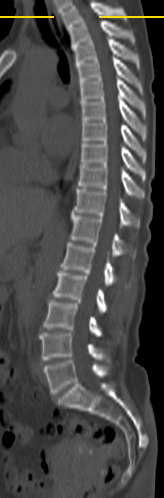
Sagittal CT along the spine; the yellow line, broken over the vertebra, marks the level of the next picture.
Level: T2.
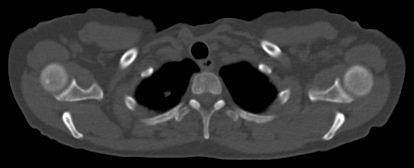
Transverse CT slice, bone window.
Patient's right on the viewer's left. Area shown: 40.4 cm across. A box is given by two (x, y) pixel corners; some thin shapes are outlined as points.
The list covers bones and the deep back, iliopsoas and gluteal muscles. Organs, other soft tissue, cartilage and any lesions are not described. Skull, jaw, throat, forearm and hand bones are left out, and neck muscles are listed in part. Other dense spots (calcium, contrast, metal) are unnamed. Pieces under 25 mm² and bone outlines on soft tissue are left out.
T2 vertebra: (192, 72)-(220, 94) and (201, 104)-(223, 137). Part of T3 at (175, 107)-(188, 120) and (227, 110)-(237, 119) and (189, 100)-(199, 106) and (213, 100)-(223, 106). Left 1st rib: (258, 64)-(271, 73). Left 2nd rib: (278, 89)-(289, 103). Left 3rd rib at (234, 109)-(272, 122). The right 1st rib is at (141, 67)-(152, 76). The right 2nd rib is at (126, 97)-(136, 109). Right 3rd rib: (144, 103)-(183, 123). Left clavicle at (259, 39)-(280, 57). The right clavicle is at (120, 47)-(138, 68). Left humerus: (342, 65)-(372, 97). The right humerus is at (40, 63)-(69, 94). The left scapula is at outline (338, 77) (355, 98) (336, 106) (344, 121) (329, 139) (323, 139) (332, 124) (334, 108) (326, 101) (312, 102) (309, 91) (327, 89). Right scapula: (53, 75)-(102, 106) and (62, 108)-(82, 138). The left deep back muscles are at (210, 114)-(237, 136). The right deep back muscles are at (173, 112)-(200, 136).